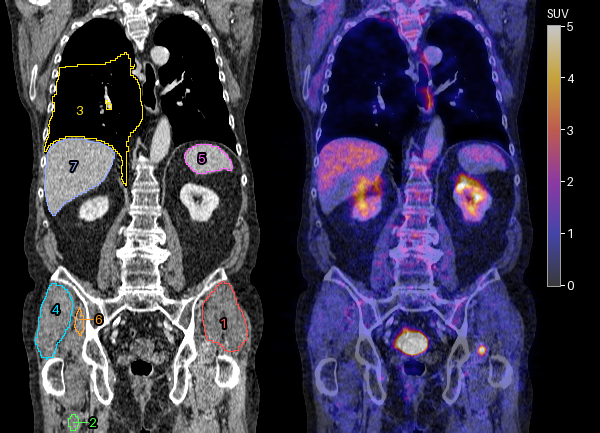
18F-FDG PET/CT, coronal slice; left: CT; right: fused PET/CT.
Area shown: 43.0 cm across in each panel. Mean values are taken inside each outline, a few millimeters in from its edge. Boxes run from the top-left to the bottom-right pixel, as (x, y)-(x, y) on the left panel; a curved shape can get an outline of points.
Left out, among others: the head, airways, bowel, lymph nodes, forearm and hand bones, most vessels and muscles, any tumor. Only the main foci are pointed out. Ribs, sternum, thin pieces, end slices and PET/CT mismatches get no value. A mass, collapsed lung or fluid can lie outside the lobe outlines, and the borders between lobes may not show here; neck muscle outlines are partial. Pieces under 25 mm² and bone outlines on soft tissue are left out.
The plane lies in the back part of the trunk.
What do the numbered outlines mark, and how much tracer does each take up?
1: left gluteus medius, mean SUV 0.8
2: right gluteus maximus
3: lower lobe of the right lung, mean SUV 0.3, well below the liver
4: right gluteus medius, mean SUV 0.9
5: spleen, mean SUV 1.3, below the liver
6: right gluteus minimus
7: liver, mean SUV 1.9
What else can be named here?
Left kidney: (179, 182)-(218, 220); mean SUV 2.7, above the liver
Right kidney: (79, 195)-(108, 220); mean SUV 2.6, above the liver
Lower lobe of the left lung: (159, 69)-(234, 151); mean SUV 0.2, well below the liver
Upper lobe of the left lung: (154, 15)-(217, 83); mean SUV 0.3, well below the liver
Upper lobe of the right lung: (60, 19)-(133, 66); mean SUV 0.4, well below the liver
Aorta: (149, 116)-(169, 162) and (150, 47)-(168, 66); mean SUV 1.3, below the liver
Left gluteus minimus: (204, 343)-(209, 348)
Left psoas muscle: (163, 216)-(182, 288); mean SUV 1.1
Left iliacus muscle: (187, 287)-(198, 295)
Right psoas muscle: (99, 217)-(118, 284); mean SUV 1.2
Right iliacus muscle: (82, 281)-(97, 293)
Left pelvic bone: outline (220, 266) (223, 268) (226, 278) (200, 295) (194, 304) (194, 310) (192, 311) (192, 316) (194, 317) (192, 338) (194, 339) (196, 350) (202, 353) (198, 356) (194, 366) (189, 367) (191, 376) (187, 381) (185, 395) (180, 402) (174, 404) (169, 396) (174, 385) (174, 358) (184, 338) (184, 332) (174, 322) (182, 306) (182, 300) (187, 300) (190, 296) (195, 296) (200, 292) (209, 276); mean SUV 0.7
Right pelvic bone: outline (57, 266) (63, 266) (85, 292) (100, 300) (106, 323) (98, 330) (97, 336) (100, 348) (105, 356) (107, 383) (112, 394) (108, 404) (103, 404) (96, 395) (90, 378) (91, 367) (82, 359) (85, 322) (87, 321) (84, 304) (70, 286) (64, 282) (52, 280) (52, 274) (56, 271); mean SUV 0.8
Sacrum: (101, 289)-(180, 323); mean SUV 0.9
Left femur: (215, 354)-(239, 391); mean SUV 0.5
Right femur: (41, 358)-(64, 396); mean SUV 0.6
Right humerus: (28, 0)-(50, 5)
Right scapula: (30, 66)-(36, 98)
Vertebrae (parts of 10 levels): (123, 0)-(157, 18) and (127, 17)-(147, 35) and (132, 34)-(145, 48) and (139, 157)-(145, 160) and (134, 167)-(157, 185) and (131, 189)-(159, 207) and (127, 212)-(161, 231) and (123, 232)-(158, 252) and (120, 253)-(159, 273) and (120, 272)-(161, 288); mean SUV 1.3
Right ribs: (93, 6)-(114, 16) and (71, 22)-(81, 29) and (60, 36)-(67, 44) and (54, 54)-(59, 63) and (52, 69)-(57, 78) and (50, 84)-(55, 93) and (48, 103)-(53, 111) and (43, 127)-(47, 140) and (40, 157)-(44, 166) and (38, 187)-(42, 196) and (43, 219)-(47, 226)
Left ribs: (160, 0)-(171, 5) and (185, 11)-(197, 18) and (148, 13)-(154, 21) and (202, 24)-(209, 31) and (211, 37)-(217, 46) and (216, 56)-(222, 65) and (219, 71)-(223, 81) and (223, 90)-(228, 102) and (229, 116)-(233, 128) and (235, 144)-(241, 155) and (242, 174)-(245, 185)
Increased uptake in or close to the left kidney lies at (184, 176)-(200, 190), (196, 208)-(199, 209) and (199, 193)-(208, 201); highest among them: peak above the display maximum of SUV 5. Increased uptake in or close to the right kidney lies at (86, 197)-(88, 200); SUV up to 4.2 here.
There is a focus of increased uptake in the left lung field (SUV up to 3.2 here), at (150, 88)-(158, 106).
There is increased uptake at (123, 332)-(153, 353) (peak above the display maximum of SUV 5).